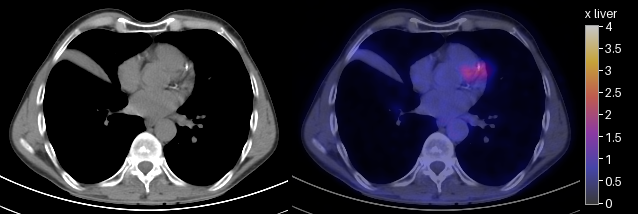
FDG PET/CT, axial view; left: CT; right: fused PET/CT.
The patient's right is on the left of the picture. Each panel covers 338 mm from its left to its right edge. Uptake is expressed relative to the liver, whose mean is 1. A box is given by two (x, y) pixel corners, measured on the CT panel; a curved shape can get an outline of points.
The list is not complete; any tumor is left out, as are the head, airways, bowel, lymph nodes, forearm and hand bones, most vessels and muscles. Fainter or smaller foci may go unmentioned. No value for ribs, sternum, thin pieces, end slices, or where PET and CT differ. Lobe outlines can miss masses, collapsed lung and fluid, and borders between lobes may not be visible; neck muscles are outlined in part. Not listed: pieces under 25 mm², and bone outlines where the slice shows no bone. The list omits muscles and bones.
Chest.
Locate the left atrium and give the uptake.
At (129, 90)-(178, 118); mean uptake 0.7 times the liver's.
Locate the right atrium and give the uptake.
At (116, 55)-(140, 91); mean uptake 0.7 times the liver's.
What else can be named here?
Right middle lobe: (71, 29)-(150, 86); mean uptake 0.2 times the liver's
Left upper lobe: (157, 29)-(252, 109); mean uptake 0.2 times the liver's
Left lower lobe: (164, 100)-(252, 185); mean uptake 0.2 times the liver's
Aorta: (155, 119)-(176, 141) and (142, 65)-(162, 86); mean uptake 0.7 times the liver's
Right lower lobe: (44, 62)-(143, 182); mean uptake 0.1 times the liver's
Right ventricle: (153, 44)-(185, 71); mean uptake 0.7 times the liver's
Right upper lobe: (75, 36)-(81, 44)